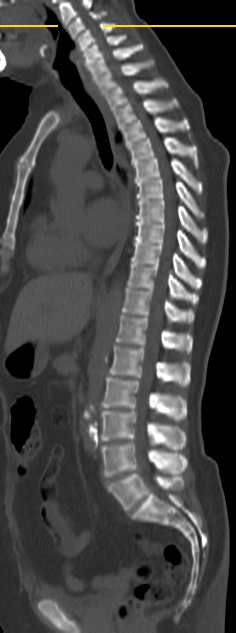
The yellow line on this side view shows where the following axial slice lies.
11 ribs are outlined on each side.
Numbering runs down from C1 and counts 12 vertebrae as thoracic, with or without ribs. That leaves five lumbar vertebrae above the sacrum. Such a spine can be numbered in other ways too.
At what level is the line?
Level: C3.
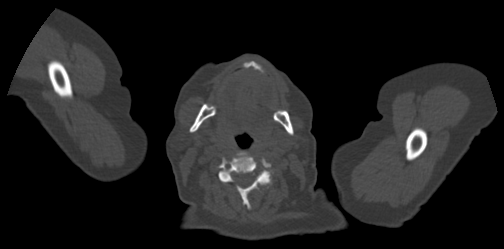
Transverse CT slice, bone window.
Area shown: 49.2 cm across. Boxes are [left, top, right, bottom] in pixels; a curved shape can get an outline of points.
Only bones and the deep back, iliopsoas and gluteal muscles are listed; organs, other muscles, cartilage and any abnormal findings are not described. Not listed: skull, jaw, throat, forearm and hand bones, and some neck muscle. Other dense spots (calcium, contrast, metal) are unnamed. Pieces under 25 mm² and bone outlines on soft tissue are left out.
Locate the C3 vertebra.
At [218, 156, 254, 181] and [262, 159, 270, 166].
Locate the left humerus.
At [405, 126, 427, 160].
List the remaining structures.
Right humerus: [48, 59, 71, 98]
Part of C4: outline 265,170 270,172 268,176 270,181 265,183 258,181 256,188 252,188 247,193 248,205 250,206 248,208 243,203 242,195 238,191 237,186 247,189 and [225, 173, 231, 180]